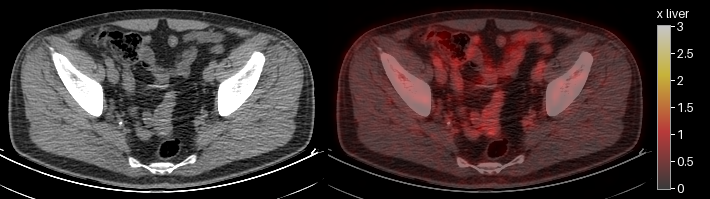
FDG PET/CT, axial slice; CT on the left, PET fused with CT on the right.
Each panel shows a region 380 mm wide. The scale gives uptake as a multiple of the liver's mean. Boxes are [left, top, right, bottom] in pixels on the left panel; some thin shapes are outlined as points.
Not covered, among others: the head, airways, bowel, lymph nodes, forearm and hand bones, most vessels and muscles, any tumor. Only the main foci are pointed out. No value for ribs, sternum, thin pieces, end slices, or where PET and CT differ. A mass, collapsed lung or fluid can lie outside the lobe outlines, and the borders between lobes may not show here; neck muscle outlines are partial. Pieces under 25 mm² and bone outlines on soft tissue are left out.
Pelvic level.
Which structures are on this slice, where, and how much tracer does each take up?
The left external iliac artery is at [209, 61, 215, 67]. Right external iliac artery: [105, 58, 113, 67]. Left external iliac vein at [203, 67, 213, 81]. Right external iliac vein at [108, 67, 118, 83]. Left gluteus maximus [198, 114, 292, 170]: mean uptake 0.2 times the liver's. The right gluteus maximus is at [30, 117, 128, 172], mean uptake 0.3 times the liver's. The left gluteus medius is at [235, 55, 299, 125], mean uptake 0.3 times the liver's. Right gluteus medius, outline 29,58 36,62 43,82 58,101 80,122 86,124 86,128 63,120 30,115 23,87 23,66, mean uptake 0.3 times the liver's. Left gluteus minimus, outline 274,52 284,55 275,79 253,104 247,106 248,99 264,74 267,59, mean uptake 0.3 times the liver's. Right gluteus minimus, outline 40,50 46,54 58,78 81,111 68,106 47,81 36,56, mean uptake 0.3 times the liver's. The left iliopsoas is at [214, 36, 264, 79], mean uptake 0.3 times the liver's. Right iliopsoas [52, 39, 103, 81]: mean uptake 0.3 times the liver's. The left ilium is at [218, 53, 264, 115], mean uptake 0.4 times the liver's. Right ilium, [53, 53, 102, 116], mean uptake 0.5 times the liver's. Sacrum at outline 190,156 194,156 193,162 179,165 170,171 153,172 143,166 159,163 177,165 and [129, 158, 141, 166].